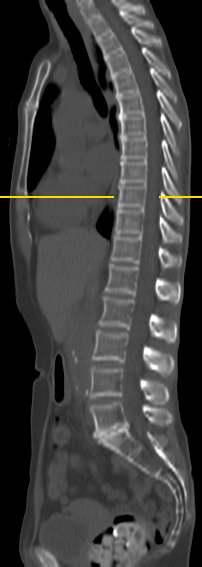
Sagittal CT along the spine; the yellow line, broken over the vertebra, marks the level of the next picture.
The line crosses the T10 vertebral body.
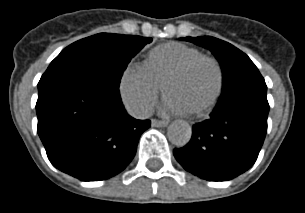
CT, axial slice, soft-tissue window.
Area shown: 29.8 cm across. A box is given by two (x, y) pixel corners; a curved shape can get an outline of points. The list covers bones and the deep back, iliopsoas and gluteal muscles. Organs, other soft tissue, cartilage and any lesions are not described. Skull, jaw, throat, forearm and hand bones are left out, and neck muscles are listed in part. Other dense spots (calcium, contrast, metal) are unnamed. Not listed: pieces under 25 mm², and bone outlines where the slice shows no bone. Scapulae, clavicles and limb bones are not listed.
Part of T9: (151, 182)-(155, 192). T10 vertebra: (122, 130)-(184, 184). The left 5th rib is at (247, 54)-(260, 67). Left 6th rib: (264, 75)-(271, 87). Left 7th rib: (267, 94)-(273, 105). The left 8th rib is at (267, 117)-(271, 131). Left 9th rib: (251, 149)-(263, 170). Left 10th rib at (209, 182)-(231, 187). The right 5th rib is at (47, 46)-(62, 61). Right 6th rib at (33, 72)-(40, 85). Right 7th rib: (30, 92)-(37, 107). Right 8th rib at (32, 117)-(36, 133). The right 9th rib is at (41, 148)-(56, 170). Right 10th rib at (80, 182)-(100, 187). The sternum is at (157, 31)-(166, 36). Left deep back muscles at (160, 180)-(205, 198). Right deep back muscles: (110, 179)-(151, 196).